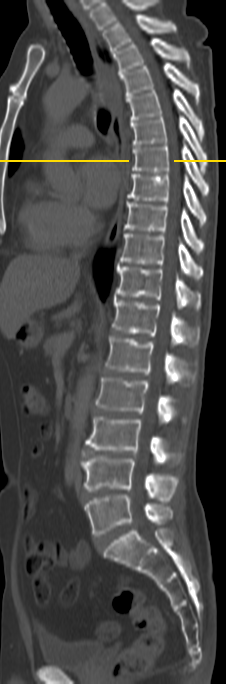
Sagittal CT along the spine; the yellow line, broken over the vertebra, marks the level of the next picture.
The line crosses the T7 vertebral body.
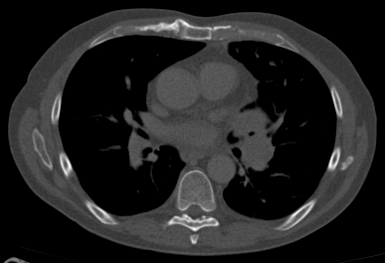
CT, axial slice, bone window.
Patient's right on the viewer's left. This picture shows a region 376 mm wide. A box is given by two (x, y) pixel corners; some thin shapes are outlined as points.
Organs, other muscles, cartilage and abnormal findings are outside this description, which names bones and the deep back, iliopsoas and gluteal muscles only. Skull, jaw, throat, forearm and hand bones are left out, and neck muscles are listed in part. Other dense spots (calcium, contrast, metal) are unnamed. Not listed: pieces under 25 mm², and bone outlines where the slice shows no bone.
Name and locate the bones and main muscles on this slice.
| Structure | Location |
|---|---|
| part of T6 | (190, 234)-(198, 243) |
| T7 vertebra | (177, 170)-(215, 213) and (164, 214)-(218, 231) |
| left 4th rib | (262, 33)-(298, 52) |
| left 5th rib | (331, 87)-(341, 119) |
| left 6th rib | (328, 147)-(340, 171) |
| left 7th rib | outline (310, 201) (313, 201) (312, 206) (298, 222) (287, 229) (274, 228) (283, 224) (290, 215) |
| right 4th rib | (88, 26)-(126, 48) |
| right 5th rib | (51, 93)-(59, 123) |
| right 6th rib | (60, 153)-(72, 177) |
| right 7th rib | (87, 201)-(118, 223) |
| sternum | (181, 21)-(213, 39) |
| left scapula | (341, 156)-(352, 169) |
| right scapula | (32, 130)-(51, 168) |
| left deep back muscles | (200, 229)-(255, 245) |
| right deep back muscles | (140, 224)-(189, 245) |